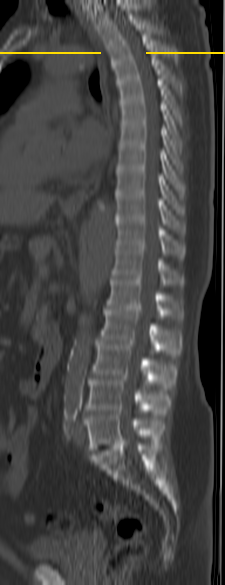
The yellow line on this side view shows where the following axial slice lies.
The line crosses the T3 vertebral body.
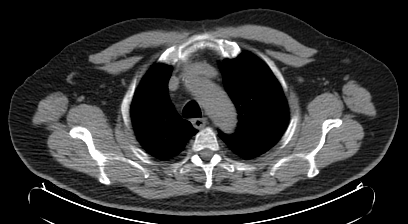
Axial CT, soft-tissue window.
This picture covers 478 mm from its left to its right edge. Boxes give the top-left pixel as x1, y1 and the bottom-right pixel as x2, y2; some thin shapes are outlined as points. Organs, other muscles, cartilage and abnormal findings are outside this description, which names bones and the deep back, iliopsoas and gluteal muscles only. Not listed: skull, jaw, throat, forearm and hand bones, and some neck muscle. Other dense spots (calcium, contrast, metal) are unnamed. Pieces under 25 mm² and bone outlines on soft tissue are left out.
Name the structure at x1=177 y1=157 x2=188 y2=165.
Right 4th rib.
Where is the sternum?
At x1=177 y1=34 x2=224 y2=59.
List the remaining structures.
Right deep back muscles: x1=175 y1=167 x2=204 y2=185
Left deep back muscles: x1=213 y1=167 x2=239 y2=184
Part of T4: x1=192 y1=155 x2=200 y2=163 and x1=222 y1=164 x2=233 y2=171 and x1=211 y1=155 x2=219 y2=162 and x1=180 y1=166 x2=188 y2=171
Left 3rd rib: x1=281 y1=118 x2=295 y2=147
Left scapula: outline 327,119 339,119 341,122 326,133 323,145 315,155 317,172 314,175 308,175 310,164 304,157 276,166 281,159 294,153 308,154 319,142 322,124
Right 2nd rib: outline 134,80 126,124 122,114 122,104
Right 3rd rib: x1=135 y1=149 x2=150 y2=163
T3 vertebra: x1=193 y1=129 x2=218 y2=151 and x1=197 y1=161 x2=218 y2=187
Left 2nd rib: x1=261 y1=55 x2=286 y2=89
Right scapula: outline 76,126 87,129 96,147 103,153 122,156 143,169 128,161 109,159 103,166 108,182 102,182 99,167 90,156 86,143 70,135 71,129
Left 4th rib: x1=234 y1=162 x2=252 y2=169
Right 1st rib: x1=159 y1=52 x2=166 y2=60